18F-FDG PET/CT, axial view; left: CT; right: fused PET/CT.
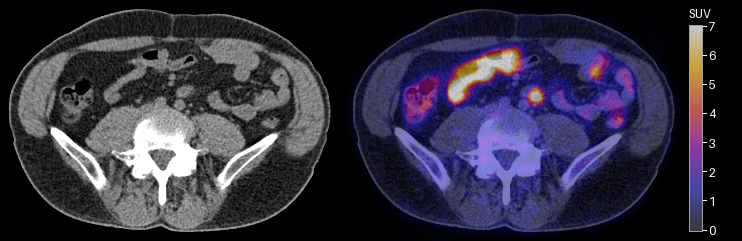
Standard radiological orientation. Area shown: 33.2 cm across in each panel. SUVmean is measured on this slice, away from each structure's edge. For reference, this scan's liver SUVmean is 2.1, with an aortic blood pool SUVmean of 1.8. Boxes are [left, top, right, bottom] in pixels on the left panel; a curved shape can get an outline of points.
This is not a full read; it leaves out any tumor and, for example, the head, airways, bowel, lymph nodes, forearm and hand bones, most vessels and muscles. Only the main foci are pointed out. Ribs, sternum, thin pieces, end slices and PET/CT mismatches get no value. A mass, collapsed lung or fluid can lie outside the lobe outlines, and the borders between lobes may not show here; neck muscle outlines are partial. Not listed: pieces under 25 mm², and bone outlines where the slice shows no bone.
Lower abdomen, at the iliac crests.
[{"structure": "left common iliac artery", "location": "[175, 100, 184, 110]"}, {"structure": "right common iliac artery", "location": "[155, 97, 166, 106]"}, {"structure": "right common iliac vein", "location": "[141, 103, 154, 111]"}, {"structure": "left deep back muscles", "location": "[169, 180, 218, 225]", "uptake": "SUVmean 0.7"}, {"structure": "right deep back muscles", "location": "[107, 172, 157, 223]", "uptake": "SUVmean 0.7"}, {"structure": "right gluteus medius", "location": "outline 55,146 60,147 62,151 77,161 83,171 84,180 79,179 62,162 56,153"}, {"structure": "left psoas", "location": "[196, 114, 240, 153]", "uptake": "SUVmean 0.8"}, {"structure": "right psoas", "location": "[88, 107, 137, 151]", "uptake": "SUVmean 0.8"}, {"structure": "left ilium", "location": "outline 274,133 278,133 275,141 251,159 224,188 220,188 216,180 229,160", "uptake": "SUVmean 1.4"}, {"structure": "right ilium", "location": "outline 51,126 60,129 98,163 106,180 101,190 94,187 82,166 54,139", "uptake": "SUVmean 1.4"}, {"structure": "vertebrae (parts of two levels)", "location": "outline 143,120 150,120 162,134 179,134 183,145 199,151 195,168 187,164 170,168 162,204 159,202 159,182 150,163 140,164 134,175 134,166 113,153 130,151 134,147 134,131 and [136, 165, 150, 178] and [174, 165, 189, 176]", "uptake": "SUVmean 1.5"}]
There is also increased uptake at [184, 89, 199, 103] and [247, 67, 256, 77] (highest among them: peak above SUV 7, the top of the scale), outside the named organs. Uptake is also increased at [103, 49, 175, 103] (peak above SUV 7, the top of the scale).